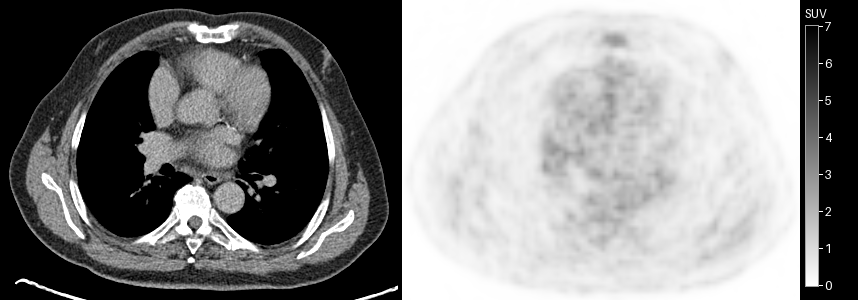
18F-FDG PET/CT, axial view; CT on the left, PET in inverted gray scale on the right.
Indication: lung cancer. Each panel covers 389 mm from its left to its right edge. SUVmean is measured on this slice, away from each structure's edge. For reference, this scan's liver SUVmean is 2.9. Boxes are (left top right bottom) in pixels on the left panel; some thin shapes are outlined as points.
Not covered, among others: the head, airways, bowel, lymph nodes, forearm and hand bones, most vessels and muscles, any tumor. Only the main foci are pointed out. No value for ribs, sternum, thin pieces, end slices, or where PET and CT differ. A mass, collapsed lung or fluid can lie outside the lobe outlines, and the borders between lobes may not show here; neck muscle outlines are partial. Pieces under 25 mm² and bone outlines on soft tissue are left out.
Thoracic level.
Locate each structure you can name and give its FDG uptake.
| Structure | Location | Uptake |
|---|---|---|
| lower lobe of the left lung | (227 142 328 243) | mean SUV 0.7, well below the liver |
| lower lobe of the right lung | (80 167 189 235) | mean SUV 0.7, well below the liver |
| middle lobe of the right lung | (107 52 157 168) | mean SUV 0.6, well below the liver |
| upper lobe of the left lung | (241 50 325 172) | mean SUV 0.7, well below the liver |
| upper lobe of the right lung | outline 135,55 126,83 114,98 106,138 121,159 139,168 109,168 78,178 78,146 90,107 106,79 | mean SUV 0.7, well below the liver |
| heart muscle | (218 66 273 126) | mean SUV 1.5, below the liver |
| left atrium | (189 127 234 160) | mean SUV 1.4, below the liver |
| right atrium | (147 72 179 121) | mean SUV 1.7, below the liver |
| right ventricle | (178 49 242 92) | mean SUV 1.6, below the liver |
| aorta | (177 92 216 123) and (214 182 245 214) | mean SUV 2.0, below the liver |
| pulmonary artery | (149 150 173 166) | - |
| left paraspinal muscles | (198 243 237 263) | mean SUV 0.8 |
| right paraspinal muscles | (152 239 186 262) | mean SUV 1.1 |
| left scapula | outline 350,211 353,213 353,219 344,229 329,233 316,250 299,257 301,253 310,250 316,244 323,232 342,220 | - |
| right scapula | outline 44,173 60,188 69,217 81,232 82,237 67,222 59,195 43,182 | - |
| sternum | (196 26 229 42) | - |
| vertebrae (parts of two levels) | (175 186 209 232) and (161 232 176 242) and (212 233 229 248) and (186 238 202 252) | - |
| right ribs | (72 115 85 149) and (70 181 89 225) and outline 174,211 178,216 177,221 161,236 153,243 139,242 141,238 162,225 | - |
| left ribs | (323 109 334 163) and outline 324,201 326,201 326,208 320,222 302,243 294,246 303,237 312,218 and outline 214,211 234,232 256,249 234,248 232,241 212,223 211,214 | - |